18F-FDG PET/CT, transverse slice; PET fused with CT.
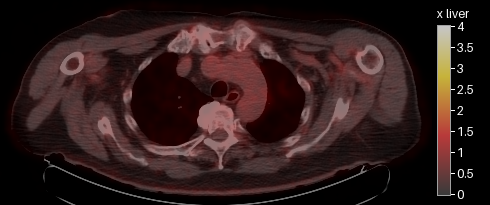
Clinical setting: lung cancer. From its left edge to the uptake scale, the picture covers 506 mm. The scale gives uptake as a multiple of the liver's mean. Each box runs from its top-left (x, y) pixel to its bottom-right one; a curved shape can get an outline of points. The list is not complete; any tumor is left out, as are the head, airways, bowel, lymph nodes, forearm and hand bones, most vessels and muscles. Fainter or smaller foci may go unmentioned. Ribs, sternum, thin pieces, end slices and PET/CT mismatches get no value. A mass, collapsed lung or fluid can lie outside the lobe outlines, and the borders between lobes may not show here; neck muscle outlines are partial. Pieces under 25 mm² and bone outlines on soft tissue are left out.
The slice passes through the chest.
Left lower lobe: (247, 122) to (288, 141). Left upper lobe (256, 61) to (304, 131): mean uptake 0.3 times the liver's. Right upper lobe (132, 53) to (210, 144): mean uptake 0.3 times the liver's. Aorta, (221, 59) to (266, 121), mean uptake 0.7 times the liver's. The left deep back muscles are at (225, 145) to (251, 164), mean uptake 0.3 times the liver's. The right deep back muscles are at (191, 147) to (216, 166), mean uptake 0.3 times the liver's. The left clavicle is at (234, 24) to (257, 50), mean uptake 0.5 times the liver's. Right clavicle: (198, 26) to (210, 52). The left humerus is at (356, 45) to (382, 74), mean uptake 0.4 times the liver's. Right humerus, (60, 51) to (83, 74), mean uptake 0.4 times the liver's. The left scapula is at outline (340, 97) (345, 102) (348, 101) (343, 117) (336, 118) (311, 146) (289, 156) (291, 149) (311, 142) (325, 130). Right scapula: outline (104, 116) (107, 117) (117, 141) (135, 157) (143, 158) (145, 163) (126, 154) (110, 134) (103, 133) (99, 129) (99, 120). Sternum: (199, 27) to (213, 37) and (226, 29) to (235, 39). The vertebrae (parts of three levels) are at (208, 103) to (232, 114) and outline (210, 112) (220, 118) (231, 118) (232, 132) (237, 139) (223, 153) (220, 159) (221, 168) (218, 154) (204, 141) (223, 142) (229, 135) (222, 127) (209, 132) (206, 116) and (190, 149) to (199, 155). Right ribs: (168, 37) to (188, 52) and (138, 58) to (150, 71) and (124, 89) to (131, 102) and (125, 115) to (136, 130) and outline (201, 135) (203, 136) (201, 140) (186, 155) (160, 154) (147, 148) (148, 145) (179, 146). The left ribs are at (261, 45) to (280, 61) and (297, 76) to (309, 91) and (301, 108) to (308, 122) and (234, 119) to (243, 130) and (284, 135) to (299, 146).